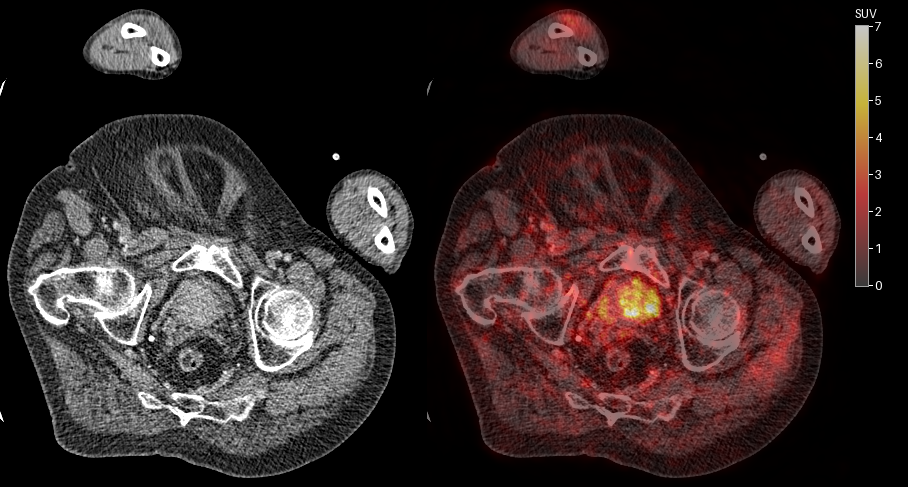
18F-FDG PET/CT, axial view; left: CT; right: fused PET/CT.
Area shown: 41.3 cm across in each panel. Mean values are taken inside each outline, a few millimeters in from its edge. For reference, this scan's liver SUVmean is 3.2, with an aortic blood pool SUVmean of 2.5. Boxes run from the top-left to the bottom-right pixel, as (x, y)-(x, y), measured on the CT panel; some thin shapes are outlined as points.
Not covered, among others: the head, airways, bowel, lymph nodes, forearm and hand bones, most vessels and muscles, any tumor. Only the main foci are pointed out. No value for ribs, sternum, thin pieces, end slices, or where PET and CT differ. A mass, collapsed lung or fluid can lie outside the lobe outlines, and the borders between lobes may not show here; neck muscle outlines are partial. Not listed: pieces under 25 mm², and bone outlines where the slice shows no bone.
Pelvic level.
[{"structure": "left iliac or femoral artery", "location": "(284, 254)-(289, 261)"}, {"structure": "left iliac or femoral vein", "location": "(266, 251)-(275, 266)"}, {"structure": "left deep back muscles", "location": "(195, 424)-(212, 436)"}, {"structure": "right deep back muscles", "location": "(158, 417)-(171, 426)"}, {"structure": "left gluteus maximus", "location": "(226, 410)-(325, 452)", "uptake": "SUVmean 0.8"}, {"structure": "right gluteus maximus", "location": "(49, 339)-(149, 432)", "uptake": "SUVmean 0.8"}, {"structure": "left gluteus medius", "location": "outline (361, 304) (368, 307) (368, 349) (354, 383) (322, 403) (273, 412) (270, 402) (278, 388) (302, 376) (343, 343) (350, 313)", "uptake": "SUVmean 1.4"}, {"structure": "left gluteus minimus", "location": "outline (336, 300) (345, 307) (337, 336) (314, 360) (296, 367) (299, 357) (326, 327)", "uptake": "SUVmean 1.0"}, {"structure": "left iliopsoas", "location": "(289, 262)-(315, 289)", "uptake": "SUVmean 0.7"}, {"structure": "right iliopsoas", "location": "(84, 237)-(108, 258)", "uptake": "SUVmean 0.8"}, {"structure": "left hip bone", "location": "(246, 276)-(312, 370) and (206, 245)-(241, 287) and (236, 402)-(252, 420)", "uptake": "SUVmean 0.9"}, {"structure": "right hip bone", "location": "(95, 284)-(151, 344) and (172, 244)-(206, 270)", "uptake": "SUVmean 0.9"}, {"structure": "sacrum", "location": "(138, 391)-(249, 424)", "uptake": "SUVmean 1.0"}, {"structure": "left femur", "location": "(261, 289)-(314, 339)", "uptake": "SUVmean 0.7"}, {"structure": "right femur", "location": "(29, 265)-(134, 330)", "uptake": "SUVmean 0.7"}]
There is increased uptake at (217, 298)-(230, 315), (197, 302)-(213, 316) and (193, 299)-(198, 304) (highest among them: peak above SUV 7, the top of the scale).